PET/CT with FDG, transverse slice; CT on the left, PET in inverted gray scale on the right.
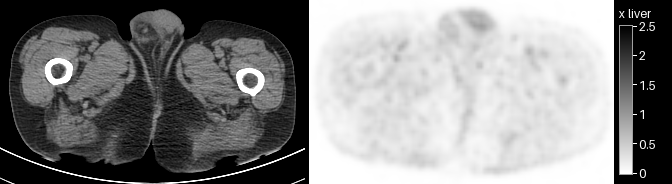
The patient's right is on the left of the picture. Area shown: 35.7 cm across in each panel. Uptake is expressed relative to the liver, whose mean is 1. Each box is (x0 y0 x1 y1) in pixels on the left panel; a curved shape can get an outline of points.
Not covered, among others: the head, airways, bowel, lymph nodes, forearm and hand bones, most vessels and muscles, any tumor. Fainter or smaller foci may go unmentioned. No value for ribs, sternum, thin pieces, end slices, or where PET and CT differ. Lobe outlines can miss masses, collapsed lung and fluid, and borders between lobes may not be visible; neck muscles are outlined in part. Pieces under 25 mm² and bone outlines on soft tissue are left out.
Level of the upper thighs, below the pelvic bones.
Outlined structures:
Left gluteus maximus: (202 111 258 149); mean uptake 0.3 times the liver's
Right gluteus maximus: (48 108 95 144); mean uptake 0.3 times the liver's
Left femur: (236 67 264 95); mean uptake 0.4 times the liver's
Right femur: (45 58 72 84); mean uptake 0.4 times the liver's